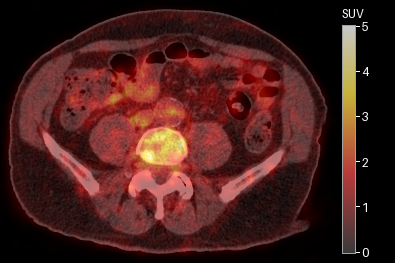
18F-FDG PET/CT, axial view; PET fused with CT.
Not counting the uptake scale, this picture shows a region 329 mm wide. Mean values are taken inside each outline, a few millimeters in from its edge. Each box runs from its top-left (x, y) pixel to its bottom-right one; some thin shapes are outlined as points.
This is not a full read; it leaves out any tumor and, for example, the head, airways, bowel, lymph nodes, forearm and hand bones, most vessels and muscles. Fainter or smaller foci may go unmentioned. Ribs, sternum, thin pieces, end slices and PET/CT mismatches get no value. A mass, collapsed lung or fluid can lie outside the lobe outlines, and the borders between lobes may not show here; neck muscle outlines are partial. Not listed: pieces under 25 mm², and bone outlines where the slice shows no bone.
Level of the iliac crests.
Anatomy and uptake:
Aorta: (156, 98) to (184, 125); SUVmean about 2.0
Inferior vena cava: (136, 110) to (155, 126); SUVmean about 2.3
Left deep back muscles: (168, 189) to (218, 232); SUVmean about 0.9
Right deep back muscles: (99, 179) to (152, 231); SUVmean about 0.8
Right gluteus medius: (56, 164) to (76, 186)
Left psoas: (190, 122) to (229, 166); SUVmean about 1.2
Right psoas: (91, 115) to (135, 160); SUVmean about 1.2
Left ilium: outline (279, 149) (283, 149) (283, 155) (273, 168) (254, 178) (229, 201) (220, 200) (222, 187) (266, 161); SUVmean about 1.2
Right ilium: outline (43, 130) (60, 149) (89, 170) (98, 182) (98, 192) (91, 195) (70, 167) (50, 151) (43, 141); SUVmean about 1.3
Vertebrae (parts of two levels): (136, 127) to (187, 165) and outline (145, 173) (156, 186) (164, 186) (175, 176) (183, 184) (186, 198) (180, 195) (178, 189) (164, 192) (161, 195) (163, 215) (157, 218) (157, 196) (149, 189) (136, 188) (137, 181) and (130, 173) to (141, 194) and (174, 173) to (192, 198); SUVmean about 3.1